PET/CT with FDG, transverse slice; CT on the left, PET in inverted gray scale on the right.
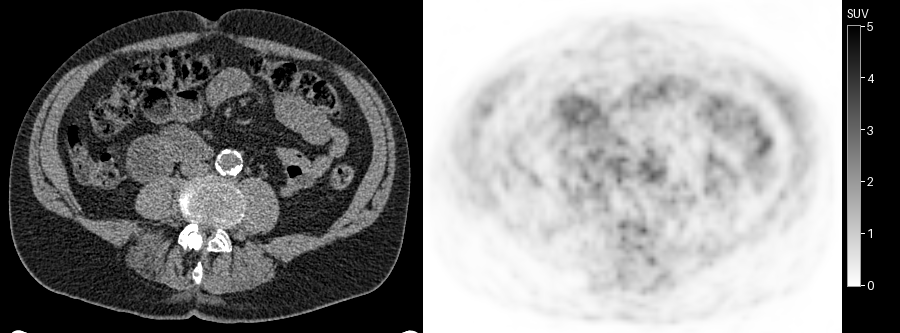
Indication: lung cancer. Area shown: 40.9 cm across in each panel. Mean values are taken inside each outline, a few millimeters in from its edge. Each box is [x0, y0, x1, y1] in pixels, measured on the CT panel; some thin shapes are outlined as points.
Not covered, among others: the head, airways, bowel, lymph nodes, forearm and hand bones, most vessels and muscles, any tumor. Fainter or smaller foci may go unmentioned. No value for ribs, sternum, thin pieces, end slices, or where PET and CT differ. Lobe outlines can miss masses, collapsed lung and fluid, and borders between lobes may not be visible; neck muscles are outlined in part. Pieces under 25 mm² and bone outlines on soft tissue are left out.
The slice passes through the abdomen.
Outlined structures:
Aorta: [216, 150, 241, 173]; SUVmean 2.1
Inferior vena cava: [181, 158, 208, 174]; SUVmean 2.2
Left deep back muscles: [207, 247, 271, 293]; SUVmean 1.0
Right deep back muscles: [128, 238, 191, 286]; SUVmean 0.6
Left psoas: [244, 180, 277, 233]; SUVmean 1.0
Right psoas: [136, 177, 177, 219]; SUVmean 1.3
Vertebrae (parts of two levels): [178, 224, 197, 246] and [216, 229, 231, 251] and [187, 234, 201, 248] and [209, 238, 224, 251] and [192, 263, 201, 282]; SUVmean 1.5